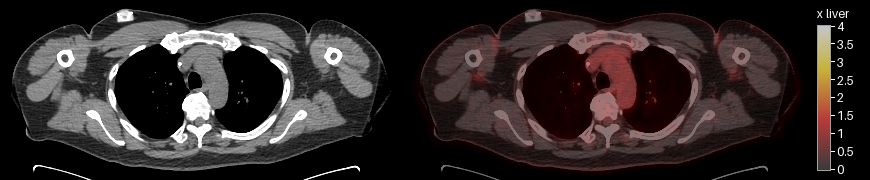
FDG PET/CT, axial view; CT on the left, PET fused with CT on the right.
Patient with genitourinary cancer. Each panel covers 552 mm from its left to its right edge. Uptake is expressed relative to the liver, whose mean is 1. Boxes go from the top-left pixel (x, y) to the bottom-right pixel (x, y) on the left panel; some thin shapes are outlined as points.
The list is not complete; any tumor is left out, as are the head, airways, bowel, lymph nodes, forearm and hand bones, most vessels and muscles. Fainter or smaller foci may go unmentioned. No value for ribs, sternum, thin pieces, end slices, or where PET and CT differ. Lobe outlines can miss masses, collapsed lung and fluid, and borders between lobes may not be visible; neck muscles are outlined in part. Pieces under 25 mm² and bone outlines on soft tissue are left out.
The slice passes through the chest.
Anatomy and uptake:
Left lower lobe: (219, 119) to (250, 131)
Right lower lobe: (159, 128) to (177, 137)
Left upper lobe: (215, 48) to (281, 128); mean uptake 0.2 times the liver's
Right upper lobe: (115, 47) to (188, 137); mean uptake 0.2 times the liver's
Aorta: (197, 57) to (226, 106); mean uptake 0.8 times the liver's
Left deep back muscles: (203, 133) to (225, 146); mean uptake 0.3 times the liver's
Right deep back muscles: (175, 135) to (197, 150); mean uptake 0.2 times the liver's
Left humerus: (324, 47) to (341, 64); mean uptake 0.3 times the liver's
Right humerus: (57, 50) to (73, 66); mean uptake 0.2 times the liver's
Left scapula: outline (300, 110) (303, 110) (306, 115) (302, 119) (294, 121) (280, 139) (271, 142) (271, 139) (278, 137) (285, 130)
Right scapula: outline (89, 110) (96, 111) (108, 133) (115, 140) (120, 140) (124, 143) (118, 144) (113, 141) (100, 123) (87, 114)
Sternum: (177, 30) to (225, 46)
Vertebrae (parts of three levels): (200, 93) to (205, 98) and (187, 98) to (209, 119) and (192, 125) to (210, 147) and (188, 125) to (208, 130) and (178, 133) to (187, 142) and (215, 133) to (220, 136); mean uptake 0.6 times the liver's
Right ribs: (161, 40) to (166, 47) and (130, 45) to (145, 55) and (110, 63) to (118, 79) and (109, 88) to (114, 108) and (120, 118) to (141, 139) and (172, 122) to (185, 139)
Left ribs: (230, 38) to (239, 49) and (250, 45) to (266, 52) and (270, 59) to (286, 71) and (282, 79) to (289, 105) and outline (273, 115) (276, 116) (272, 123) (255, 137) (241, 139) (222, 136) (222, 130) (235, 133) (252, 131)